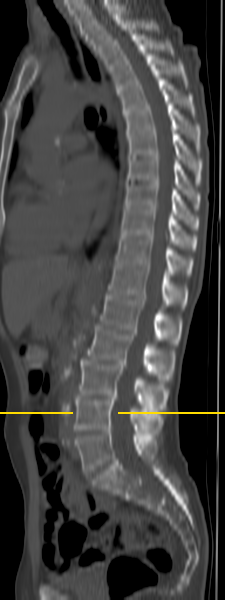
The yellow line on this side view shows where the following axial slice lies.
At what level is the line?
Level: L4.
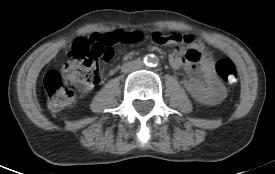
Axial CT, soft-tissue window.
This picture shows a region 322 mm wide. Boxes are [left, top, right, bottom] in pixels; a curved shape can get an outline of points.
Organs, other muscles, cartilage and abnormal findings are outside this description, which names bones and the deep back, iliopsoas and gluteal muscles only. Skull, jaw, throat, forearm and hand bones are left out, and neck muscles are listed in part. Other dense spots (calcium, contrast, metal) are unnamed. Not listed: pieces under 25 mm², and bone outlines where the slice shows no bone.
[{"structure": "part of L3", "location": "[128, 114, 134, 121]"}, {"structure": "L4 vertebra", "location": "outline 142,70 152,72 158,77 161,100 166,107 179,113 169,113 166,117 157,113 150,116 144,123 144,140 139,136 141,122 134,114 120,115 104,111 122,103 127,77"}, {"structure": "left deep back muscles", "location": "[151, 120, 201, 151]"}, {"structure": "right deep back muscles", "location": "[82, 119, 136, 152]"}, {"structure": "left psoas", "location": "[165, 76, 190, 111]"}, {"structure": "right psoas", "location": "[92, 79, 120, 111]"}]